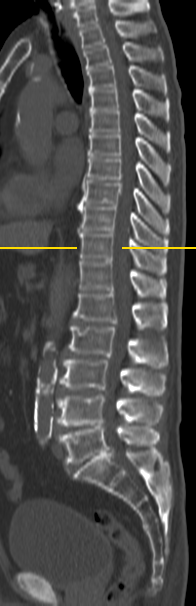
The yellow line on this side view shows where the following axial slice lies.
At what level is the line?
The line runs through the body of T11.
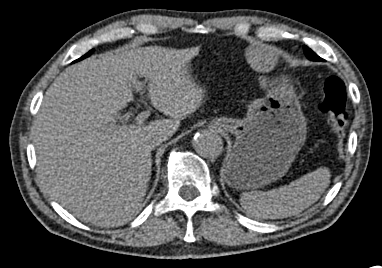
Axial CT, soft-tissue window.
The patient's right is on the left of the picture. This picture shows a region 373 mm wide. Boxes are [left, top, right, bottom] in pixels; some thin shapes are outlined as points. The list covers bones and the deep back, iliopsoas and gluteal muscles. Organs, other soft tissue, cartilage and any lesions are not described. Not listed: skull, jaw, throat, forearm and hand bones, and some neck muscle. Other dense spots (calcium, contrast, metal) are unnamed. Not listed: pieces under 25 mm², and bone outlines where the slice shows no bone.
| Structure | Location |
|---|---|
| part of T10 | [185, 222, 193, 241] |
| T11 vertebra | [156, 152, 218, 217] |
| left 7th rib | [319, 46, 335, 60] |
| left 8th rib | [349, 83, 358, 100] |
| left 9th rib | [349, 132, 356, 151] |
| left 10th rib | [325, 181, 341, 204] |
| left 11th rib | [240, 217, 278, 231] |
| right 7th rib | [65, 50, 78, 62] |
| right 8th rib | [31, 92, 42, 113] |
| right 9th rib | [28, 145, 34, 167] |
| right 10th rib | [51, 202, 87, 228] |
| right 11th rib | [131, 206, 151, 227] |
| sternum | [197, 26, 204, 31] |
| left deep back muscles | [196, 214, 247, 242] |
| right deep back muscles | [129, 215, 182, 242] |